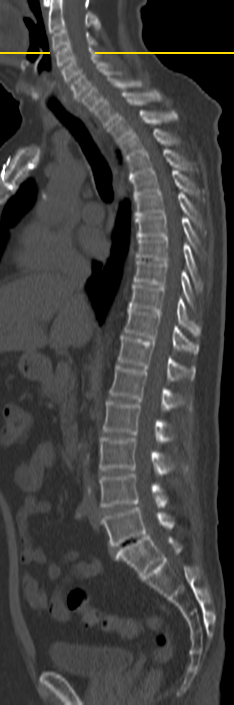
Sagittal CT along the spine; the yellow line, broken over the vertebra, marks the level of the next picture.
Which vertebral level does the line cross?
The slice is at C4.
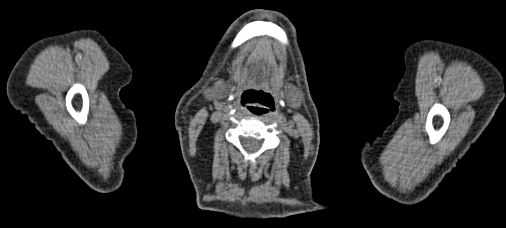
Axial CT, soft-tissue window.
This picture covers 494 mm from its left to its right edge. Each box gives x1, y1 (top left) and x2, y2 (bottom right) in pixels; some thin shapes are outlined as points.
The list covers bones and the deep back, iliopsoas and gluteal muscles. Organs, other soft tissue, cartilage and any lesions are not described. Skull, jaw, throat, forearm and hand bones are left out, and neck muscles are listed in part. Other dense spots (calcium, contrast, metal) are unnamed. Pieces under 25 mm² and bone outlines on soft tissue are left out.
Anatomy:
- C4 vertebra: x1=226 y1=119 x2=277 y2=159
- Left humerus: x1=426 y1=104 x2=449 y2=144
- Right humerus: x1=66 y1=84 x2=88 y2=124